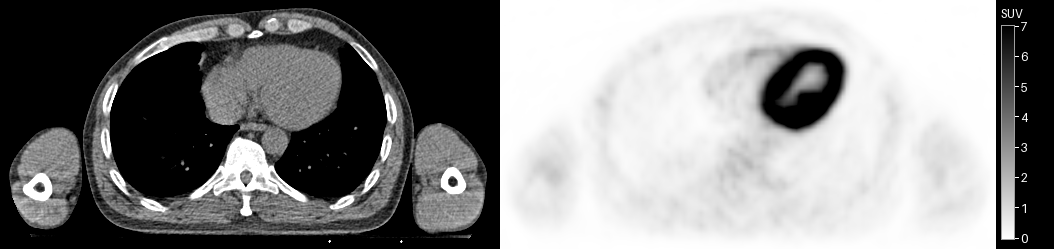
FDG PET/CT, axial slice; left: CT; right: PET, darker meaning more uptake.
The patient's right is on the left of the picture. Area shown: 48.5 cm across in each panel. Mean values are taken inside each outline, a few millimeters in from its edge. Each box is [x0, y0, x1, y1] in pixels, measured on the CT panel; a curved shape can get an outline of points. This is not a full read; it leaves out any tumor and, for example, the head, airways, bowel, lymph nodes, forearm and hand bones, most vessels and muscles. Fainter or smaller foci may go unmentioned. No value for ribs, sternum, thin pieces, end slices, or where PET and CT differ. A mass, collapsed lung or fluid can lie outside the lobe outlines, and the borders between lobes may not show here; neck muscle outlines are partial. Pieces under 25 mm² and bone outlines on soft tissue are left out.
Thoracic level.
[{"structure": "left lower lobe", "location": "[275, 94, 386, 197]", "uptake": "SUVmean 0.4"}, {"structure": "right lower lobe", "location": "[110, 87, 237, 198]", "uptake": "SUVmean 0.3"}, {"structure": "right middle lobe", "location": "[121, 42, 202, 90]", "uptake": "SUVmean 0.3"}, {"structure": "left upper lobe", "location": "[340, 45, 380, 104]", "uptake": "SUVmean 0.4"}, {"structure": "myocardium", "location": "outline 313,51 331,54 342,67 339,98 322,118 308,126 279,124 259,103 259,88 287,65", "uptake": "above SUV 7, the top of the scale"}, {"structure": "right atrium", "location": "[204, 64, 251, 117]", "uptake": "SUVmean 0.9"}, {"structure": "left ventricle", "location": "[267, 59, 335, 117]", "uptake": "SUVmean 6.1"}, {"structure": "right ventricle", "location": "[233, 44, 312, 89]", "uptake": "SUVmean 2.2"}, {"structure": "aorta", "location": "[261, 128, 288, 155]", "uptake": "SUVmean 1.2"}, {"structure": "inferior vena cava", "location": "[209, 108, 242, 124]"}, {"structure": "left deep back muscles", "location": "[252, 193, 306, 220]", "uptake": "SUVmean 0.8"}, {"structure": "right deep back muscles", "location": "[184, 193, 240, 218]", "uptake": "SUVmean 0.8"}, {"structure": "left humerus", "location": "[441, 167, 465, 193]", "uptake": "SUVmean 0.6"}, {"structure": "right humerus", "location": "[23, 173, 51, 200]", "uptake": "SUVmean 0.6"}, {"structure": "sternum", "location": "[250, 31, 260, 37]"}, {"structure": "vertebrae (parts of two levels)", "location": "[213, 139, 277, 194] and [241, 195, 251, 215]", "uptake": "SUVmean 1.3"}, {"structure": "right ribs", "location": "outline 161,38 167,42 166,46 168,47 166,49 159,50 138,63 135,60 136,56 and [102, 87, 115, 113] and [102, 130, 111, 157] and outline 220,167 224,168 224,175 203,194 192,198 193,193 207,182 and [110, 170, 129, 195] and [141, 199, 166, 210]"}, {"structure": "left ribs", "location": "[355, 45, 377, 69] and [386, 94, 395, 123] and [381, 136, 389, 161] and outline 270,166 286,184 300,193 305,200 293,197 272,181 266,173 and [363, 171, 377, 192] and [330, 196, 352, 209]"}]